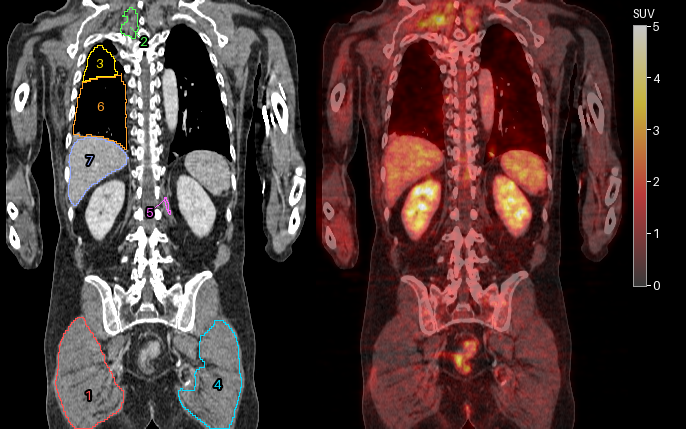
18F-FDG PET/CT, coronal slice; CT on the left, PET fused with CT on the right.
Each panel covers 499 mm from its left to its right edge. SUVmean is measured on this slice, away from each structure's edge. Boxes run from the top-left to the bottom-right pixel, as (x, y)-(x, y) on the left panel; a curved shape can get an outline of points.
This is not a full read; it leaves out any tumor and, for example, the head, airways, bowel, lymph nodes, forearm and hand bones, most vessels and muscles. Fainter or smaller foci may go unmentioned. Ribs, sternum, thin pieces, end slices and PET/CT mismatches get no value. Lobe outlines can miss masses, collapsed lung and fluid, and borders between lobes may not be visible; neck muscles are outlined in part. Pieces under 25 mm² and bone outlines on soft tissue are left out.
The plane lies in the back part of the trunk.
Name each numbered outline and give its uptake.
1: right gluteus maximus, SUVmean 0.7
2: right deep back muscles, SUVmean 1.8
3: right upper lobe, SUVmean 0.6, well below the liver
4: left gluteus maximus, SUVmean 0.8
5: left psoas
6: right lower lobe, SUVmean 0.8, well below the liver
7: liver, SUVmean 2.2
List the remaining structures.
Left kidney: (177, 174)-(215, 235); SUVmean 3.0, above the liver
Right kidney: (85, 180)-(123, 239); SUVmean 3.2, above the liver
Left lower lobe: (165, 52)-(229, 162); SUVmean 0.8, well below the liver
Left upper lobe: (166, 26)-(209, 65); SUVmean 0.6, well below the liver
Spleen: (185, 150)-(229, 194); SUVmean 2.4, similar to the liver
Aorta: (162, 69)-(177, 130); SUVmean 1.5, below the liver
Left deep back muscles: (145, 4)-(163, 33); SUVmean 2.0
Left gluteus medius: (195, 279)-(217, 331); SUVmean 0.7
Right gluteus medius: (82, 283)-(102, 331); SUVmean 0.8
Left ilium: outline (200, 272) (210, 272) (211, 274) (196, 288) (190, 329) (181, 331) (178, 329) (177, 320) (183, 292) (185, 291) (185, 283); SUVmean 1.3
Right ilium: outline (87, 275) (97, 275) (105, 281) (111, 290) (111, 299) (114, 303) (119, 330) (115, 334) (110, 334) (104, 327) (101, 294) (91, 282) (86, 280) (85, 277); SUVmean 1.3
Sacrum: (113, 283)-(181, 331); SUVmean 1.3
Left humerus: (271, 92)-(287, 132) and (296, 167)-(301, 175); SUVmean 0.4
Right humerus: (15, 82)-(28, 111); SUVmean 0.8
Left scapula: outline (180, 0) (185, 4) (191, 4) (194, 0) (204, 0) (197, 8) (202, 15) (209, 17) (214, 22) (216, 31) (226, 37) (226, 42) (223, 46) (219, 46) (218, 37) (211, 22) (203, 16) (199, 16) (188, 6) (179, 5); SUVmean 0.9
Right scapula: outline (83, 0) (90, 0) (94, 6) (107, 6) (84, 22) (78, 34) (75, 55) (71, 59) (67, 51) (68, 45) (76, 42) (77, 32) (82, 22) (89, 13) (92, 15) (94, 12) (90, 6) (83, 5); SUVmean 1.3
Vertebrae (parts of 17 levels): (138, 2)-(142, 8) and (140, 17)-(143, 23) and (138, 28)-(148, 38) and (133, 34)-(160, 53) and (122, 36)-(129, 44) and (126, 52)-(140, 66) and (146, 52)-(157, 61) and (131, 64)-(140, 76) and (150, 64)-(154, 74) and (136, 81)-(140, 91) and (150, 81)-(153, 93) and (138, 97)-(140, 108) and (150, 97)-(154, 110) and (138, 114)-(142, 125) and (150, 114)-(154, 126) and (138, 129)-(142, 141) and (150, 131)-(156, 145) and (136, 148)-(142, 158) and (151, 148)-(158, 160) and (136, 165)-(142, 177) and (153, 165)-(160, 179) and (136, 187)-(140, 198) and (155, 187)-(158, 198) and (133, 208)-(142, 220) and (154, 210)-(160, 218) and outline (138, 227) (142, 227) (146, 238) (150, 237) (156, 227) (161, 234) (166, 234) (168, 239) (167, 241) (159, 241) (157, 239) (153, 247) (153, 254) (150, 245) (146, 243) (141, 256) (139, 240) (132, 239) (129, 241) (126, 239) (127, 234) (134, 234) and (134, 249)-(161, 276) and (165, 255)-(172, 261) and (121, 257)-(126, 261) and outline (133, 268) (135, 270) (135, 278) (138, 281) (144, 279) (144, 282) (140, 287) (139, 291) (135, 289) (136, 279) (131, 278) (131, 272) and (149, 268)-(162, 289); SUVmean 1.4
Right ribs: (84, 32)-(121, 46) and (120, 51)-(126, 59) and (77, 54)-(84, 66) and (124, 66)-(130, 72) and (74, 71)-(81, 83) and (129, 77)-(135, 87) and (71, 88)-(76, 100) and (130, 94)-(135, 104) and (69, 107)-(74, 121) and (130, 109)-(135, 119) and (131, 126)-(135, 136) and (66, 133)-(70, 147) and (131, 146)-(135, 154) and (65, 167)-(68, 181) and (132, 170)-(135, 177) and (68, 206)-(72, 218) and (78, 236)-(80, 243)
Left ribs: (174, 15)-(193, 21) and (161, 30)-(168, 42) and (199, 34)-(209, 44) and (157, 47)-(163, 55) and (209, 54)-(215, 65) and (156, 62)-(162, 70) and (216, 73)-(222, 85) and (155, 77)-(159, 87) and (220, 92)-(225, 104) and (155, 94)-(159, 102) and (156, 109)-(159, 119) and (226, 116)-(231, 130) and (157, 126)-(159, 134) and (230, 144)-(234, 160) and (159, 146)-(161, 153) and (161, 167)-(164, 173) and (232, 174)-(234, 188) and (227, 208)-(229, 220)
Increased uptake in or close to the left kidney lies at (191, 197)-(198, 201), (192, 184)-(195, 188) and (199, 210)-(207, 218); highest among them: peak above SUV 5, the top of the scale. Increased uptake in or close to the right kidney lies at (93, 210)-(96, 213), (97, 187)-(116, 196) and (101, 204)-(110, 209); brightest of these: peak above SUV 5, the top of the scale.
A focus of increased uptake lies in the lower neck or upper chest, right of the midline, next to the right deep back muscles, at (117, 15)-(126, 23); peak SUV 4.6 in this picture.